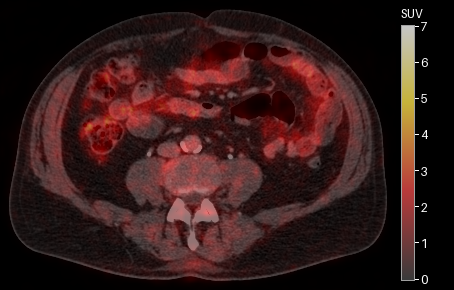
[18F]FDG PET/CT, axial slice; PET fused with CT.
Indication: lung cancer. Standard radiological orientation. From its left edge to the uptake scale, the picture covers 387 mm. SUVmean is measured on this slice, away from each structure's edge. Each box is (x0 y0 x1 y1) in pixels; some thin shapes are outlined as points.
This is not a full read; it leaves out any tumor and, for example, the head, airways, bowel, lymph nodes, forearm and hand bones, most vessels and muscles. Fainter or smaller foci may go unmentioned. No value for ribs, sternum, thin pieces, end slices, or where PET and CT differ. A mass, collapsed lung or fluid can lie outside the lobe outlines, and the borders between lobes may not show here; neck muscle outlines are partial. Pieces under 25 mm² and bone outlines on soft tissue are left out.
The slice passes through the abdomen.
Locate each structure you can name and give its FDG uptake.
Aorta, (182 135 201 151), SUVmean about 1.8. The inferior vena cava is at (157 142 179 156), SUVmean about 1.3. The left deep back muscles are at (200 217 258 259), SUVmean about 0.9. Right deep back muscles (126 219 184 258): SUVmean about 0.7. Left psoas, (222 158 259 202), SUVmean about 0.8. Right psoas (130 158 164 202): SUVmean about 0.7. The vertebrae (parts of two levels) are at (194 188 206 192) and (166 199 182 221) and (201 199 219 221) and (175 208 188 222) and (195 208 210 221) and (187 234 197 249).